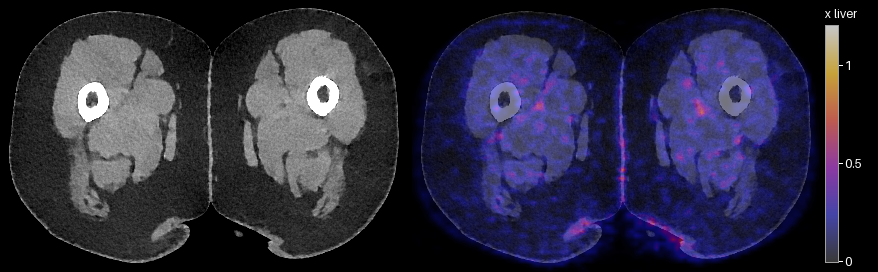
FDG PET/CT, axial view; left: CT; right: fused PET/CT.
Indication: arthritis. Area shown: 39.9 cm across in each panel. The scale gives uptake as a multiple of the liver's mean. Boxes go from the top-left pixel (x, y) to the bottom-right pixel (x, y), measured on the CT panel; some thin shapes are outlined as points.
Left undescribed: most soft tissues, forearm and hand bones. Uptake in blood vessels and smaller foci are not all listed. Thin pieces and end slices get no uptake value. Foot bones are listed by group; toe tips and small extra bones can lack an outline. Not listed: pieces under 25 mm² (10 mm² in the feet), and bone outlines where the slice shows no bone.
Thigh level.
| Structure | Location | Uptake |
|---|---|---|
| left femur | (306, 75) to (339, 116) | mean uptake 0.1 times the liver's |
| right femur | (78, 81) to (109, 120) | mean uptake 0.1 times the liver's |